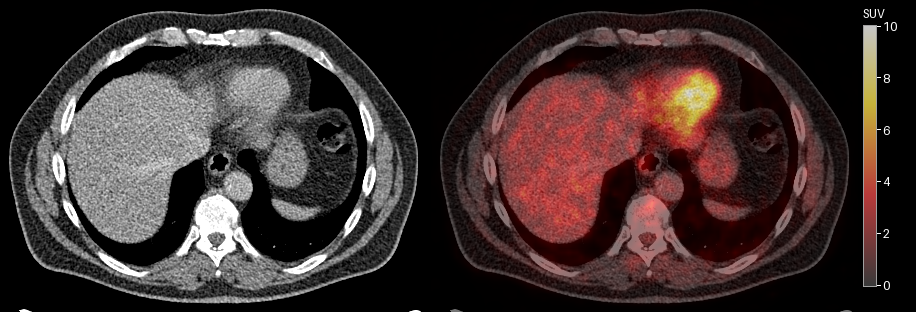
FDG PET/CT, axial view; CT on the left, PET fused with CT on the right.
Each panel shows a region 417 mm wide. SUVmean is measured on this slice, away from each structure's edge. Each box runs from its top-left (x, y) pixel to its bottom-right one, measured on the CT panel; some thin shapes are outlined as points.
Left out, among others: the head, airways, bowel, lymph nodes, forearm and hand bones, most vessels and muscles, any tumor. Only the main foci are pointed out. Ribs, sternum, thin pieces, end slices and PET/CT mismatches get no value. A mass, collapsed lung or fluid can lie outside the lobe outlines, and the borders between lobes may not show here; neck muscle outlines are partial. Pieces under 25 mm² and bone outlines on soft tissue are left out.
Level of the lung bases and upper abdomen.
[{"structure": "liver", "location": "(68, 75) to (210, 242)", "uptake": "SUVmean 2.6"}, {"structure": "left lower lobe", "location": "outline (333, 101) (352, 101) (361, 119) (365, 142) (361, 188) (341, 228) (324, 248) (298, 260) (283, 262) (260, 251) (246, 234) (242, 213) (253, 197) (254, 182) (253, 175) (240, 165) (239, 156) (243, 150) (255, 155) (259, 172) (267, 182) (270, 203) (280, 216) (289, 221) (310, 221) (327, 215) (353, 189) (359, 157) (359, 144) (350, 118) (338, 106) (325, 106)", "uptake": "SUVmean 0.8"}, {"structure": "right lower lobe", "location": "outline (194, 161) (201, 162) (204, 188) (193, 204) (181, 242) (155, 262) (137, 265) (114, 257) (91, 237) (80, 220) (74, 203) (84, 219) (112, 241) (136, 244) (152, 238) (162, 228) (168, 212) (174, 173)", "uptake": "SUVmean 0.7"}, {"structure": "right middle lobe", "location": "outline (145, 47) (181, 47) (182, 51) (170, 58) (153, 58) (133, 72) (112, 77) (79, 106) (83, 93) (100, 73)"}, {"structure": "left upper lobe", "location": "(308, 59) to (352, 109)", "uptake": "SUVmean 0.4"}, {"structure": "spleen", "location": "(274, 199) to (316, 218)"}, {"structure": "stomach", "location": "(266, 133) to (307, 186)", "uptake": "SUVmean 2.3"}, {"structure": "myocardium", "location": "(245, 70) to (292, 137)", "uptake": "SUVmean 7.7"}, {"structure": "left ventricle", "location": "(273, 82) to (281, 91)"}, {"structure": "right ventricle", "location": "(208, 65) to (268, 117)", "uptake": "SUVmean 3.6"}, {"structure": "aorta", "location": "(223, 172) to (252, 200)", "uptake": "SUVmean 1.7"}, {"structure": "inferior vena cava", "location": "(177, 136) to (208, 165)", "uptake": "SUVmean 2.1"}, {"structure": "left deep back muscles", "location": "(222, 255) to (270, 283)", "uptake": "SUVmean 1.2"}, {"structure": "right deep back muscles", "location": "(166, 253) to (212, 282)", "uptake": "SUVmean 1.0"}, {"structure": "sternum", "location": "(197, 34) to (229, 44)"}, {"structure": "vertebrae (parts of two levels)", "location": "(195, 195) to (237, 246) and (218, 232) to (234, 248) and (198, 247) to (234, 265)"}, {"structure": "right ribs", "location": "(108, 52) to (121, 64) and (62, 99) to (75, 134) and (54, 155) to (64, 185) and (65, 202) to (79, 228) and (177, 226) to (198, 256) and (100, 253) to (147, 275)"}, {"structure": "left ribs", "location": "(314, 52) to (333, 71) and (360, 104) to (373, 141) and (362, 167) to (375, 195) and (343, 210) to (359, 237) and (234, 228) to (259, 256) and (283, 256) to (324, 272)"}]